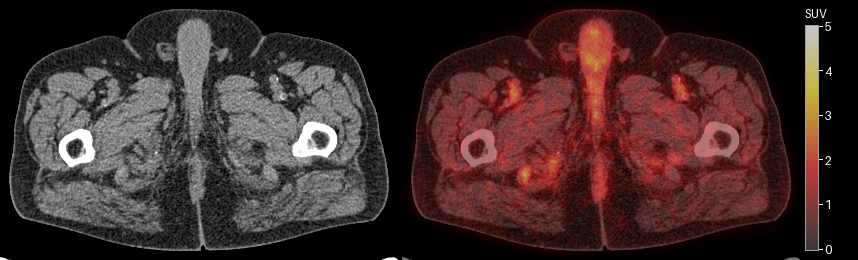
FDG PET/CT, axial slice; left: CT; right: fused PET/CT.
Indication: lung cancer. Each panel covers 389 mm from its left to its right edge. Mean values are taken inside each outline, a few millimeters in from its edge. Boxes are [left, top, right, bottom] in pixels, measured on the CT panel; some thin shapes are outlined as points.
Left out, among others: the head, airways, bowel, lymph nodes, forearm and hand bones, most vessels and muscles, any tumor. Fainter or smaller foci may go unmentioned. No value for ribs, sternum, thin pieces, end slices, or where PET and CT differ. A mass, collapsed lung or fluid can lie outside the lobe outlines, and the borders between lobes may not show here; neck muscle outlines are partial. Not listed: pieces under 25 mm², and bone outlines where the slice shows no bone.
Upper thighs.
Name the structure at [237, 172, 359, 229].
Left gluteus maximus, SUVmean 0.7.
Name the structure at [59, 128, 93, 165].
Right femur, SUVmean 0.8.
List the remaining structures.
Left femur: [293, 121, 336, 156]; SUVmean 0.9
Right gluteus maximus: [40, 182, 158, 231]; SUVmean 0.8